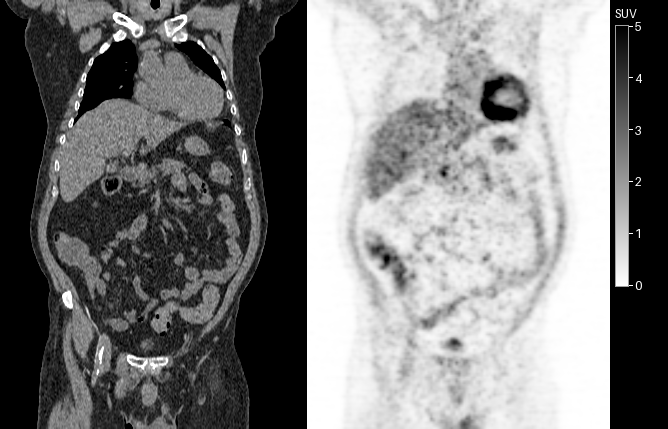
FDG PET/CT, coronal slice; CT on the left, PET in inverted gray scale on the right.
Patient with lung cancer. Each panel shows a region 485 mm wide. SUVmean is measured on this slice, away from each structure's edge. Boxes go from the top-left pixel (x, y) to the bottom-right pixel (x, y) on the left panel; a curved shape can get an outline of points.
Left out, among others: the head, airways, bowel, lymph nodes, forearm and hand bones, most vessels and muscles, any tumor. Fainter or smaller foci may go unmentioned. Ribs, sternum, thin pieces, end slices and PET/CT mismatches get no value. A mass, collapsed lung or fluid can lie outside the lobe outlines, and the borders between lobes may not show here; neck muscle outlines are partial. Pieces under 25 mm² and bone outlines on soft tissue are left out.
The plane lies in the middle of the trunk.
Outlined structures:
Urinary bladder: (140, 341) to (152, 349)
Gallbladder: (107, 165) to (115, 171)
Liver: (60, 99) to (184, 201); SUVmean about 2.4
Left lower lobe: (225, 120) to (229, 125)
Right lower lobe: outline (95, 96) (113, 96) (101, 100) (90, 110) (83, 111) (76, 119) (82, 99)
Right middle lobe: (83, 77) to (132, 98); SUVmean about 0.6
Left upper lobe: outline (189, 41) (198, 45) (202, 51) (210, 56) (212, 63) (219, 71) (224, 89) (214, 78) (204, 72) (200, 66) (195, 65) (184, 51) (175, 46); SUVmean about 0.5
Right upper lobe: (86, 41) to (136, 80); SUVmean about 0.5
Pancreas: (137, 159) to (184, 186); SUVmean about 1.8
Stomach: (185, 137) to (208, 156); SUVmean about 2.5
Left thyroid lobe: (154, 0) to (170, 20); SUVmean about 1.1
Right thyroid lobe: (138, 0) to (153, 18); SUVmean about 1.3
Myocardium: (171, 75) to (223, 121); over SUV 5, where the scale ends
Right atrium: (134, 79) to (164, 111); SUVmean about 1.9
Left ventricle: (183, 81) to (217, 113) and (171, 84) to (176, 93); SUVmean about 3.1
Right ventricle: (164, 94) to (174, 113)
Aorta: (140, 51) to (172, 91); SUVmean about 1.7
Right external iliac or femoral artery: (94, 333) to (106, 368)
Right external iliac or femoral vein: (102, 339) to (111, 366); SUVmean about 1.2
Portal and splenic vein: (122, 148) to (133, 156) and (107, 154) to (118, 156)
Main pulmonary artery: (164, 52) to (190, 78); SUVmean about 1.7
Right iliopsoas: (73, 307) to (92, 355); SUVmean about 0.8
Left pubic bone near the pubic tubercle: (149, 356) to (167, 368); SUVmean about 1.7
Right pubic bone: (126, 354) to (146, 368); SUVmean about 1.8
Right ilium: (63, 290) to (72, 308); SUVmean about 1.6
Left clavicle: (164, 15) to (186, 36); SUVmean about 1.5
Right clavicle: (113, 13) to (141, 36); SUVmean about 1.3
Right ribs: (113, 30) to (125, 40) and (99, 43) to (108, 53) and (89, 58) to (92, 65) and (81, 73) to (85, 81) and (79, 88) to (82, 96) and (75, 101) to (78, 110) and (68, 118) to (72, 126) and (60, 135) to (64, 143) and (55, 161) to (58, 171) and (52, 185) to (55, 196)
Left ribs: (198, 41) to (203, 48) and (213, 56) to (217, 63) and (221, 71) to (225, 80) and (227, 90) to (231, 98) and (230, 105) to (234, 115) and (234, 126) to (239, 134) and (243, 152) to (245, 162) and (244, 178) to (249, 186)
There is increased uptake outside the named organs at (76, 255) to (82, 263) and (69, 247) to (72, 250) (highest among them: peak over SUV 5, where the scale ends).